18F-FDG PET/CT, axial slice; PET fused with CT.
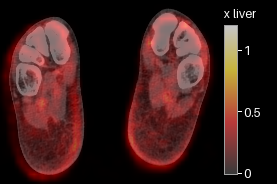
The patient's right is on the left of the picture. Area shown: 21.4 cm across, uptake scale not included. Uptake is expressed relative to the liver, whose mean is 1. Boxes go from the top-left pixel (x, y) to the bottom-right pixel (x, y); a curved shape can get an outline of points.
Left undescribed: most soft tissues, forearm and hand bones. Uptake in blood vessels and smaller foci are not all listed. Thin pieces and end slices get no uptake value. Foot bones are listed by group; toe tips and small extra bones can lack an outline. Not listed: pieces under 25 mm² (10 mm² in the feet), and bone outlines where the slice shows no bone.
The slice passes through the ankles or feet.
The left tarsal and metatarsal bones are at (151, 13) to (203, 87), mean uptake 0.1 times the liver's. Right metatarsal bones: (27, 27) to (45, 44) and (47, 21) to (67, 38). Right tarsal bones, (16, 24) to (69, 95), mean uptake 0.1 times the liver's.